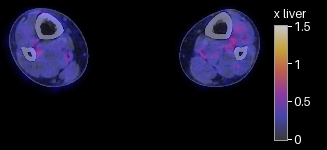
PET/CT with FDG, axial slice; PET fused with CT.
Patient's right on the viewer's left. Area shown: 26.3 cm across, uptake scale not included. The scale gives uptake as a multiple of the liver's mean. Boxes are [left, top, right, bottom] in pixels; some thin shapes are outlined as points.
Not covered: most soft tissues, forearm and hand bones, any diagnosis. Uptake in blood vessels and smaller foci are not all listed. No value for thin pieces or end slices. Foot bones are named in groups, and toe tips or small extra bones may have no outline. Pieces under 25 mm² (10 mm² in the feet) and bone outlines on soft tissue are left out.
Lower legs.
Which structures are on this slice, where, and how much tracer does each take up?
Left fibula: [234, 46, 247, 59]. Right fibula at [22, 46, 35, 59]. Left tibia, [205, 11, 233, 38], mean uptake 0.1 times the liver's. Right tibia [36, 13, 62, 39]: mean uptake 0.1 times the liver's.